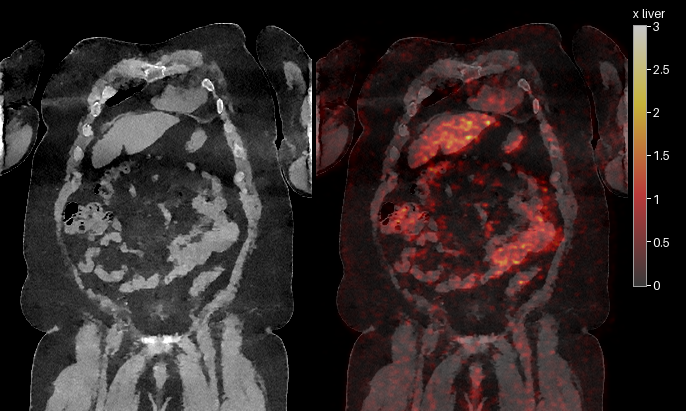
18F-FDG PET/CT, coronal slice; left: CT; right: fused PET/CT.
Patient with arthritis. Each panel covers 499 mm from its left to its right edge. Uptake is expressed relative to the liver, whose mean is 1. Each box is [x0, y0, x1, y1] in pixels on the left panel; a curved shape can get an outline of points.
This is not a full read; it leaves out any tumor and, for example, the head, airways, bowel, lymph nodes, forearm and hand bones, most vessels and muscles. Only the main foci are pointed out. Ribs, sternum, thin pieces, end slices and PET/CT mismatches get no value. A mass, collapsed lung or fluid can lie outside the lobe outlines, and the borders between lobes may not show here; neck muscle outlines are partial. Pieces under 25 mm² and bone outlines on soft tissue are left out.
The plane lies in the front part of the trunk.
Structures:
Liver: [91, 111, 179, 168]; mean uptake on this slice 0.9 times the whole liver's mean
Right middle lobe: outline 138,85 140,85 139,89 135,89 132,93 115,103 105,104 105,100 117,90 125,90 130,86
Myocardium: [195, 91, 204, 100]
Right ventricle: [155, 85, 196, 111]; mean uptake 0.5 times the liver's
Left femoral artery: [202, 325, 212, 350]
Right femoral artery: [108, 326, 114, 345]
Left femoral vein: [197, 330, 205, 348]
Right femoral vein: [113, 335, 121, 345]
Left pubic bone near the pubic tubercle: [161, 335, 179, 344]
Right pubic bone near the pubic tubercle: [141, 336, 157, 343]
Sternum: [144, 64, 164, 79]
Right rib: [82, 125, 87, 129]
Left ribs: [209, 80, 213, 90] and [216, 99, 221, 113]